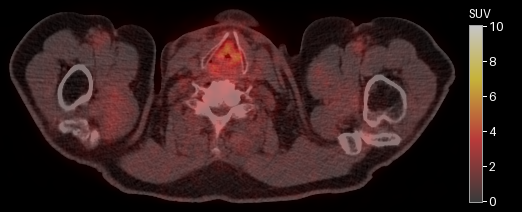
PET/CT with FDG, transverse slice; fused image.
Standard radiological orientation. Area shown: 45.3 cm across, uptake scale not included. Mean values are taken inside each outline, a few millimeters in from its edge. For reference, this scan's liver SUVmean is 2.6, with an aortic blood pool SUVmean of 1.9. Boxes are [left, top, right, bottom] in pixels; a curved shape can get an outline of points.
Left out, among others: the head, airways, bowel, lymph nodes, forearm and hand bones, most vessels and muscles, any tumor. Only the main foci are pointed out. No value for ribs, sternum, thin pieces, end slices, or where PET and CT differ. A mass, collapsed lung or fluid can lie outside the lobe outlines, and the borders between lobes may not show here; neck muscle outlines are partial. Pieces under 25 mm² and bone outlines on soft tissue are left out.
Level of the lower cervical spine.
[{"structure": "left deep back muscles (part)", "location": "[225, 125, 255, 156]", "uptake": "SUVmean about 1.5"}, {"structure": "right deep back muscles (part)", "location": "[180, 122, 206, 155]", "uptake": "SUVmean about 1.2"}, {"structure": "left clavicle", "location": "[336, 132, 360, 154]", "uptake": "SUVmean about 0.8"}, {"structure": "right clavicle", "location": "[87, 131, 99, 144]"}, {"structure": "left humerus", "location": "[363, 75, 407, 129]", "uptake": "SUVmean about 0.6"}, {"structure": "right humerus", "location": "[57, 65, 92, 112]", "uptake": "SUVmean about 0.4"}, {"structure": "left scapula", "location": "[360, 128, 400, 147]", "uptake": "SUVmean about 0.9"}, {"structure": "right scapula", "location": "[58, 118, 87, 139]", "uptake": "SUVmean about 0.8"}, {"structure": "cervical vertebrae (parts of two levels)", "location": "[193, 79, 250, 104] and outline 190,99 204,103 216,117 226,116 231,108 242,103 250,103 255,107 244,116 230,116 216,133 216,126 210,117 196,113 185,102", "uptake": "SUVmean about 1.8"}]
There is a focus of increased uptake in the lower neck, near the midline, in front of the spine (peak SUV 4.8 in this picture), at [217, 42, 241, 65]. There is a focus of increased uptake in the lower neck, near the midline, in front of the spine (peak SUV 4.0 in this picture), at [212, 65, 217, 71].